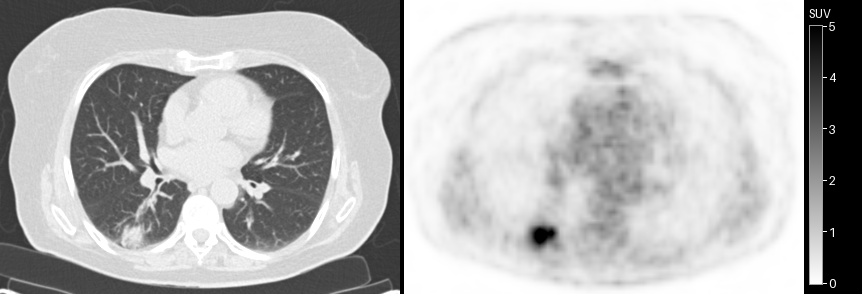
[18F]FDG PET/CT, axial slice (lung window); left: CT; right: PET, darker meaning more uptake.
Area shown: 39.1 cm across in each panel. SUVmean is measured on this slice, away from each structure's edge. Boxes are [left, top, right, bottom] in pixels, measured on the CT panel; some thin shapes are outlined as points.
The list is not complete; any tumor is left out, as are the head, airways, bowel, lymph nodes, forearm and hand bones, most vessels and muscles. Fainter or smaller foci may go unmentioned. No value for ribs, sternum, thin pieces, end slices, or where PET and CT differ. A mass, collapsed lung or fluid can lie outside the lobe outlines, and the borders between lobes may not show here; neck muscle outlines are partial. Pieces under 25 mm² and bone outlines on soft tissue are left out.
Thoracic level.
Left lower lobe [223, 187, 320, 250] and [243, 173, 254, 181]: SUVmean 0.6. The right lower lobe is at [86, 179, 189, 247], SUVmean 0.7. The right middle lobe is at [70, 63, 183, 195], SUVmean 0.5. Left upper lobe [237, 63, 333, 201]: SUVmean 0.5. The right upper lobe is at [78, 191, 105, 210] and [172, 73, 194, 82]. Myocardium [227, 103, 269, 142]: SUVmean 1.3. Left atrium [175, 140, 239, 179]: SUVmean 1.8. Right atrium, [163, 93, 186, 135], SUVmean 1.6. The right ventricle is at [200, 77, 248, 115], SUVmean 1.4. Aorta [184, 108, 222, 139] and [210, 177, 237, 204]: SUVmean 1.9. The left deep back muscles are at [206, 248, 245, 267], SUVmean 1.1. The right deep back muscles are at [154, 247, 194, 266], SUVmean 1.1. Left scapula: [337, 198, 354, 220]. The right scapula is at [53, 207, 74, 233]. The sternum is at [185, 55, 224, 70]. The vertebrae (parts of two levels) are at [184, 196, 217, 244] and [187, 244, 211, 258]. The right ribs are at [75, 63, 108, 104] and [64, 157, 74, 196] and [86, 223, 116, 253] and [155, 223, 184, 251]. Left ribs at [306, 71, 328, 102] and [332, 150, 339, 178] and [307, 203, 326, 239] and outline 222,224 227,234 236,243 265,258 250,257 232,250 218,235.
There is a focus of increased uptake in the right lung field, in or next to the right lower lobe (peak above SUV 5, the top of the scale), at [127, 226, 151, 246].